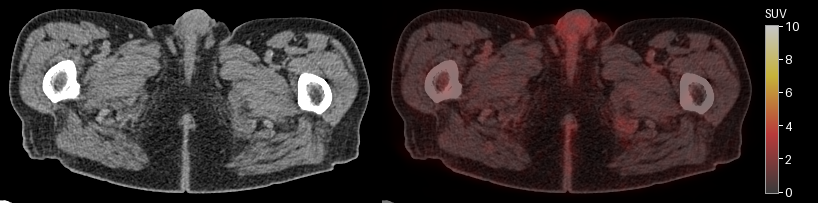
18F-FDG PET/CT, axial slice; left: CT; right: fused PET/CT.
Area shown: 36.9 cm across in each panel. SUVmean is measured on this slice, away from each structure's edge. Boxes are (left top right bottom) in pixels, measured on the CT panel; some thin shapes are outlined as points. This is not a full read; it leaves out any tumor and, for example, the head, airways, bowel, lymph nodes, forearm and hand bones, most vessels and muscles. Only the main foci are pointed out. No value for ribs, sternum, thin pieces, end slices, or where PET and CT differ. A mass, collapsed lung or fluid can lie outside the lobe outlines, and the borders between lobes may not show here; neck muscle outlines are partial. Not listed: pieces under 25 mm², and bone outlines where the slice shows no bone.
Level of the upper thighs, below the pelvic bones.
Left gluteus maximus, (235 124 323 171), SUVmean 0.6. Right gluteus maximus, (56 117 144 166), SUVmean 0.7. The left femur is at (298 72 331 113), SUVmean 0.7. Right femur (43 60 78 102): SUVmean 1.0.